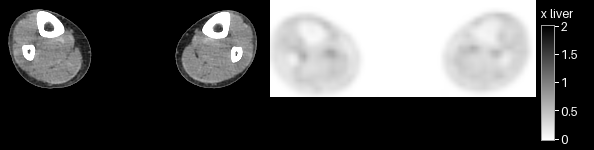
18F-FDG PET/CT, transverse slice; left: CT; right: PET, darker meaning more uptake.
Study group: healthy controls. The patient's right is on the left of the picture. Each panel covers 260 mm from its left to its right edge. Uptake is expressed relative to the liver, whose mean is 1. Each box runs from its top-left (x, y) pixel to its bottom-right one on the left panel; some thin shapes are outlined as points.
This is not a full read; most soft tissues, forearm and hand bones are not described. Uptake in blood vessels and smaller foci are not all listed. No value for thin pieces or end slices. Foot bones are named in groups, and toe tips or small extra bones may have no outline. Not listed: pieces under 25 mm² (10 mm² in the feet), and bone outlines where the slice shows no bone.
The slice passes through the lower legs.
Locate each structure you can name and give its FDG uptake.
On this slice:
- Left fibula: (231, 46) to (242, 62)
- Right fibula: (22, 45) to (34, 60)
- Left tibia: (203, 11) to (230, 38); mean uptake 0.2 times the liver's
- Right tibia: (36, 11) to (63, 38); mean uptake 0.3 times the liver's